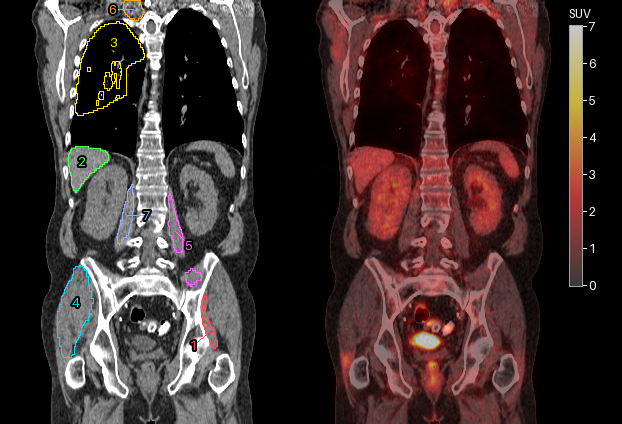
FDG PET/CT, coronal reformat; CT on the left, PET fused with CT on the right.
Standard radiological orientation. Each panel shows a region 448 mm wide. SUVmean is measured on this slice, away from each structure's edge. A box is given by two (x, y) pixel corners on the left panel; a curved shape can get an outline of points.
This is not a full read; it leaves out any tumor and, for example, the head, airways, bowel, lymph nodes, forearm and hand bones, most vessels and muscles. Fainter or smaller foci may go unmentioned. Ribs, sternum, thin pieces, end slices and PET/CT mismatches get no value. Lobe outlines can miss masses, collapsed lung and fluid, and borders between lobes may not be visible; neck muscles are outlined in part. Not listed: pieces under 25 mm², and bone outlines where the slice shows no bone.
The plane lies in the back part of the trunk.
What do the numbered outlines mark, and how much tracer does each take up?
1: left gluteus minimus, mean SUV 0.8
2: liver, mean SUV 2.2
3: upper lobe of the right lung, mean SUV 0.5
4: right gluteus medius, mean SUV 0.6
5: left psoas and iliacus, mean SUV 0.9
6: right paraspinal muscles, mean SUV 1.5
7: right psoas muscle, mean SUV 1.0
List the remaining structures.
Left adrenal: (172, 158)-(177, 166)
Bladder: (132, 336)-(146, 350); peak above the display maximum of SUV 7
Left kidney: (179, 163)-(217, 234); mean SUV 2.2
Right kidney: (82, 163)-(126, 237); mean SUV 2.3
Lower lobe of the left lung: (163, 45)-(242, 153); mean SUV 0.4
Lower lobe of the right lung: (71, 58)-(144, 155); mean SUV 0.3
Upper lobe of the left lung: (165, 9)-(222, 52); mean SUV 0.5
Spleen: outline (196, 141) (212, 141) (213, 143) (222, 144) (234, 165) (234, 175) (229, 177) (220, 172) (213, 153) (203, 149) (186, 151) (186, 146); mean SUV 2.0
Portal or splenic vein: (206, 161)-(209, 164)
Left paraspinal muscles: (152, 0)-(170, 14); mean SUV 2.1
Left gluteus medius: (207, 265)-(238, 352); mean SUV 0.6
Right gluteus minimus: (85, 332)-(91, 348) and (92, 313)-(96, 325)
Left iliac bone, acetabulum and ischium: outline (209, 251) (214, 253) (217, 260) (204, 285) (199, 302) (201, 327) (206, 336) (207, 344) (204, 348) (199, 349) (200, 355) (194, 364) (189, 384) (181, 385) (172, 395) (169, 395) (169, 381) (177, 376) (180, 369) (181, 343) (185, 335) (186, 323) (188, 322) (185, 313) (181, 310) (183, 300) (185, 299) (186, 291) (194, 291) (202, 284) (204, 280) (202, 263) (204, 262) (205, 253); mean SUV 0.9
Right iliac bone, acetabulum and ischium: outline (83, 257) (91, 257) (100, 271) (110, 281) (107, 286) (111, 291) (115, 310) (107, 321) (107, 327) (115, 351) (117, 376) (127, 388) (126, 397) (108, 393) (104, 384) (101, 366) (90, 352) (90, 343) (94, 339) (98, 325) (99, 296) (89, 272) (81, 264); mean SUV 0.9
Sacrum: (110, 274)-(182, 310); mean SUV 1.2
Left femur: (208, 353)-(234, 395) and (195, 343)-(207, 359); mean SUV 0.4
Right femur: (65, 356)-(83, 387); mean SUV 0.4
Left scapula: outline (208, 0) (233, 0) (231, 8) (239, 36) (240, 55) (247, 73) (246, 87) (243, 87) (242, 83) (243, 64) (239, 53) (237, 30) (232, 13) (226, 5)
Right scapula: outline (46, 0) (57, 0) (58, 10) (64, 19) (69, 21) (78, 17) (78, 20) (70, 23) (66, 30) (62, 79) (64, 97) (62, 100) (59, 98) (56, 89) (56, 73) (64, 52) (64, 32) (56, 22) (50, 9) (46, 7); mean SUV 0.9
Vertebrae (parts of 15 levels): (144, 0)-(149, 7) and (141, 11)-(158, 22) and outline (167, 13) (166, 18) (159, 26) (161, 37) (144, 38) (144, 32) (132, 22) (145, 23) (144, 29) (146, 33) (152, 36) (157, 31) (155, 21) (162, 19) and (145, 39)-(162, 55) and (148, 54)-(160, 67) and (152, 68)-(158, 70) and (152, 75)-(156, 76) and (145, 105)-(158, 117) and (141, 118)-(159, 132) and (138, 135)-(162, 151) and (136, 154)-(164, 170) and (136, 173)-(167, 188) and (136, 193)-(166, 209) and (136, 214)-(164, 232) and (124, 236)-(141, 247) and (157, 238)-(168, 247) and (117, 255)-(138, 269) and (157, 257)-(173, 267) and (141, 268)-(157, 271); mean SUV 1.7
Right ribs: (122, 19)-(133, 25) and (90, 21)-(102, 31) and (139, 34)-(142, 42) and (79, 39)-(86, 50) and (75, 56)-(78, 65) and (73, 69)-(77, 80) and (70, 88)-(74, 98) and (70, 105)-(72, 117) and (65, 131)-(69, 143) and (63, 165)-(67, 177) and (69, 199)-(72, 205)
Left ribs: (188, 4)-(204, 12) and (164, 11)-(174, 23) and (212, 19)-(218, 29) and (221, 39)-(226, 48) and (227, 58)-(231, 67) and (232, 77)-(236, 87) and (237, 101)-(241, 113) and (241, 133)-(245, 145) and (241, 165)-(244, 177) and (230, 204)-(234, 211)
On PET there is increased uptake at (128, 332)-(156, 348), in or next to the bladder (peak above the display maximum of SUV 7).
Further areas of uptake in the abdomen or pelvis: (145, 362)-(149, 367); SUV up to 4.5 here.